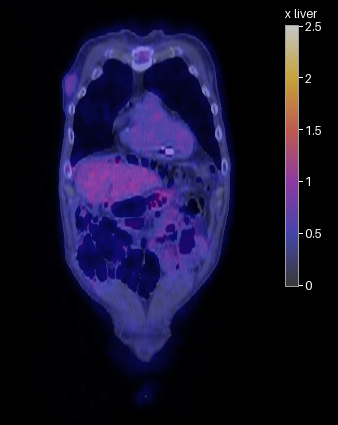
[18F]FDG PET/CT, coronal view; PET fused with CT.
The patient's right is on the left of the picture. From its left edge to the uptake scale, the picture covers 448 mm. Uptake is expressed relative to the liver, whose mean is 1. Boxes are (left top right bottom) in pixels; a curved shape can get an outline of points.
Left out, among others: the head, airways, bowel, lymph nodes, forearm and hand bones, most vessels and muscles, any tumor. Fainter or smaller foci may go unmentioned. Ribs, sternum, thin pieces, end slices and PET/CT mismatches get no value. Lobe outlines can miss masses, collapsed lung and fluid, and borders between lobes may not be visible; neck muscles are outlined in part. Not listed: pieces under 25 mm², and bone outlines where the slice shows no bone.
The plane lies in the front part of the trunk.
| Structure | Location | Uptake |
|---|---|---|
| liver | (75 159 160 205) | here 0.9 times the whole liver's mean |
| right middle lobe | (72 103 118 158) | mean uptake 0.2 times the liver's |
| left upper lobe | outline 166,59 182,59 188,74 195,78 201,93 204,94 206,102 210,106 214,140 217,141 219,153 219,168 211,153 202,146 195,131 185,121 181,112 177,108 172,108 171,105 168,105 159,93 149,90 149,87 144,83 145,72 148,69 153,69 154,66 160,66 161,62 165,62 | mean uptake 0.2 times the liver's |
| right upper lobe | (81 59 130 105) | mean uptake 0.2 times the liver's |
| stomach | (108 191 171 218) | mean uptake 0.5 times the liver's |
| myocardium | (161 122 193 155) | - |
| left ventricle | (170 128 188 152) | mean uptake 0.7 times the liver's |
| right ventricle | (122 100 171 155) | mean uptake 0.6 times the liver's |
| sternum | (130 47 153 71) | - |
| right ribs | (92 69 102 77) and (78 87 85 96) and (69 106 74 115) and (68 128 73 143) and (64 162 71 177) | - |
| left ribs | (189 69 197 74) and (202 87 209 96) and (212 106 216 115) and (215 128 220 140) and (222 159 227 171) | - |